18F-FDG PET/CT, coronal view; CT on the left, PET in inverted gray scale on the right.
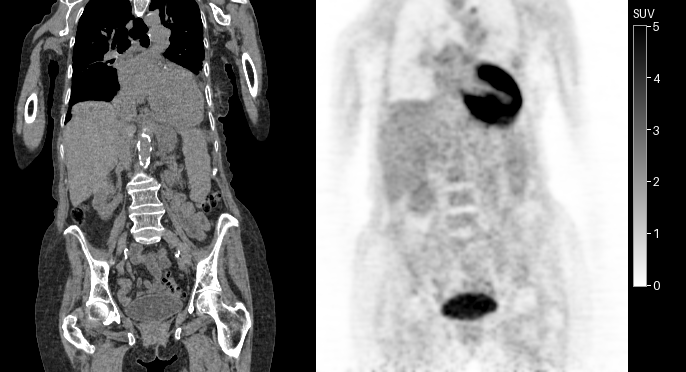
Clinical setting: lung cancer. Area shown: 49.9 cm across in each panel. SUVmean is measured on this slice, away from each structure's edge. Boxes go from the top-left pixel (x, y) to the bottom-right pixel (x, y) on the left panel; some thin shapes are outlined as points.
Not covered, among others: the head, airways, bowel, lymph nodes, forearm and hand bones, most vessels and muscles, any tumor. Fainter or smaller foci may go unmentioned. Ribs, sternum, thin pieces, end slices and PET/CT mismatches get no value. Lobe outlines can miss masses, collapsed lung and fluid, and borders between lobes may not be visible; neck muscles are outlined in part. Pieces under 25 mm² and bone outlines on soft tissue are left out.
The plane lies in the middle of the trunk.
On this slice:
- Left adrenal gland: (157, 151) to (162, 157)
- Urinary bladder: (125, 294) to (181, 320); peak over SUV 5, where the scale ends
- Right kidney: (92, 181) to (121, 218); SUVmean about 2.0
- Liver: (63, 113) to (117, 205) and (127, 125) to (134, 137); SUVmean about 1.8
- Right lower lobe: outline (115, 74) (118, 88) (111, 98) (83, 98) (75, 102) (69, 99) (73, 94) (92, 85) (99, 85) (109, 89) (112, 86) and (65, 112) to (69, 121); SUVmean about 0.4
- Right middle lobe: (72, 54) to (115, 93); SUVmean about 0.5
- Left upper lobe: (149, 0) to (203, 67); SUVmean about 0.6
- Right upper lobe: (73, 0) to (131, 58); SUVmean about 0.4
- Pancreas: (172, 168) to (179, 180)
- Spleen: (181, 128) to (210, 200); SUVmean about 1.7
- Stomach: (155, 128) to (176, 152); SUVmean about 1.5
- Myocardium: outline (169, 65) (180, 68) (201, 93) (203, 115) (196, 123) (187, 124) (165, 117) (154, 110) (149, 103) (149, 97) (151, 96) (158, 106) (170, 111) (172, 116) (181, 121) (192, 122) (196, 120) (199, 99) (191, 84) (186, 82) (181, 75) (175, 72) (163, 71); over SUV 5, where the scale ends
- Left atrium: (120, 55) to (161, 95); SUVmean about 1.9
- Right atrium: (120, 91) to (135, 105); SUVmean about 1.6
- Left ventricle: (150, 73) to (198, 121); over SUV 5, where the scale ends
- Aorta: (138, 132) to (151, 163) and (144, 13) to (159, 25); SUVmean about 1.6
- Left iliac vein: outline (165, 228) (170, 229) (184, 245) (182, 253) (186, 259) (190, 259) (189, 264) (183, 262) (178, 249) (163, 237); SUVmean about 1.6
- Right iliac vein: (117, 232) to (126, 253)
- Inferior vena cava: (112, 95) to (135, 168); SUVmean about 1.6
- Pulmonary artery: (149, 26) to (163, 43) and (110, 52) to (117, 57); SUVmean about 1.8
- Right gluteus maximus: (80, 357) to (86, 371)
- Left gluteus medius: (224, 226) to (248, 298); SUVmean about 0.7
- Right gluteus medius: (63, 235) to (81, 314); SUVmean about 0.7
- Left gluteus minimus: (216, 250) to (232, 300); SUVmean about 0.8
- Right gluteus minimus: (80, 263) to (90, 308)
- Left iliopsoas: outline (168, 204) (185, 236) (195, 246) (201, 247) (205, 245) (215, 235) (212, 248) (203, 260) (185, 257) (183, 253) (185, 245) (169, 219); SUVmean about 1.1
- Right iliopsoas: outline (122, 206) (125, 206) (125, 218) (123, 219) (118, 240) (107, 258) (97, 260) (93, 257) (89, 244) (97, 248) (108, 246) (112, 224); SUVmean about 1.3
- Left ilium and acetabulum: outline (222, 213) (228, 213) (234, 217) (237, 225) (230, 225) (226, 229) (215, 256) (215, 277) (220, 290) (218, 292) (205, 292) (198, 299) (196, 298) (194, 309) (190, 313) (188, 306) (196, 283) (197, 263) (203, 261) (211, 252) (218, 236) (216, 234) (218, 218); SUVmean about 1.2
- Left inferior pubic (ischiopubic) ramus: (174, 327) to (180, 338)
- Right ilium and acetabulum: outline (71, 224) (75, 224) (81, 231) (92, 257) (97, 261) (106, 261) (107, 263) (107, 292) (118, 313) (119, 322) (105, 322) (106, 309) (101, 305) (87, 303) (91, 290) (90, 265) (79, 239) (71, 232) (63, 232); SUVmean about 1.2
- Right inferior pubic (ischiopubic) ramus and ischium: (127, 333) to (134, 344)
- Sacrum: (135, 236) to (159, 243)
- Left femur: (196, 290) to (250, 357); SUVmean about 0.7
- Right femur: (62, 314) to (93, 352) and (87, 301) to (107, 320); SUVmean about 0.7
- Left humerus: (242, 53) to (256, 96); SUVmean about 0.4
- Right humerus: (24, 93) to (36, 123); SUVmean about 0.6
- Left scapula: (210, 3) to (229, 24) and (230, 0) to (244, 2); SUVmean about 1.2
- Right scapula: outline (61, 0) (67, 0) (69, 3) (81, 0) (74, 3) (68, 11) (66, 19) (67, 33) (62, 35) (60, 35) (60, 31) (66, 25) (66, 13) (68, 7)
- Vertebrae (parts of four levels): (133, 0) to (148, 13) and (127, 173) to (152, 184) and (129, 184) to (161, 208) and (129, 209) to (164, 231); SUVmean about 1.8
- Right ribs: (76, 8) to (82, 21) and (70, 37) to (74, 47) and (68, 65) to (71, 77) and (65, 88) to (69, 103) and (61, 113) to (64, 125) and (60, 144) to (62, 156)
- Left ribs: (200, 11) to (205, 27) and (204, 38) to (207, 47) and (204, 63) to (207, 75) and (205, 86) to (210, 105) and (209, 112) to (213, 129) and (214, 141) to (217, 150) and (213, 168) to (215, 173)